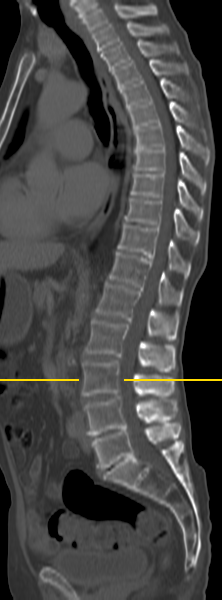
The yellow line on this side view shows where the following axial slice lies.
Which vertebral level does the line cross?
Level: L3.
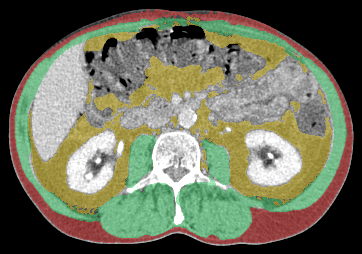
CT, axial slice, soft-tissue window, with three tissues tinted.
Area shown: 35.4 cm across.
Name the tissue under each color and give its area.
Green: skeletal muscle, 147 cm²
Red: subcutaneous fat, 72 cm²
Yellow: visceral fat, 134 cm²